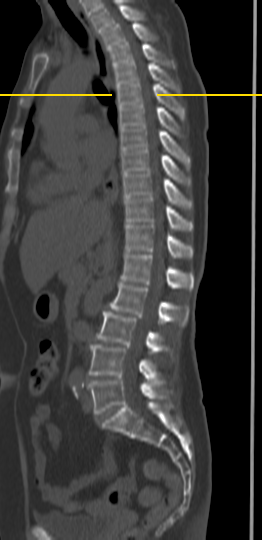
The yellow line on this side view shows where the following axial slice lies.
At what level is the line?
The line crosses the T6 vertebral body.
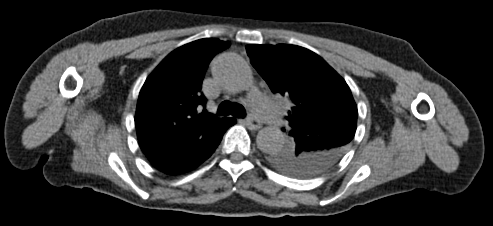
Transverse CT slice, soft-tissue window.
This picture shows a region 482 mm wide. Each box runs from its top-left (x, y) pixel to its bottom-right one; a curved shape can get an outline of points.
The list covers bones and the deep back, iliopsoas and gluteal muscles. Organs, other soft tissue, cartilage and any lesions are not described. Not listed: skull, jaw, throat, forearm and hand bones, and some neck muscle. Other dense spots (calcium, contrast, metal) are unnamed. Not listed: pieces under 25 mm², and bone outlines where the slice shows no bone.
| Structure | Location |
|---|---|
| T6 vertebra | (223, 126) to (250, 154) and (220, 159) to (253, 180) |
| left 2nd rib | (291, 39) to (317, 52) |
| left 3rd rib | (345, 76) to (357, 94) |
| left 4th rib | (358, 103) to (365, 118) |
| left 5th rib | (355, 126) to (364, 142) |
| left 6th rib | (340, 152) to (353, 171) |
| left 7th rib | outline (263, 168) (286, 178) (300, 181) (320, 179) (322, 182) (313, 188) (294, 188) (270, 179) |
| right 2nd rib | (178, 30) to (208, 45) |
| right 3rd rib | (134, 75) to (145, 97) |
| right 4th rib | (126, 115) to (133, 131) |
| right 5th rib | (129, 136) to (137, 152) |
| right 6th rib | (137, 159) to (153, 177) |
| right 7th rib | (180, 161) to (214, 182) |
| sternum | (237, 30) to (261, 42) |
| left humerus | (411, 93) to (434, 119) |
| right humerus | (59, 67) to (82, 97) |
| left scapula | outline (363, 165) (369, 167) (369, 173) (366, 177) (349, 185) (333, 200) (324, 204) (321, 203) (340, 193) |
| right scapula | outline (112, 152) (120, 159) (132, 182) (147, 194) (146, 197) (142, 197) (111, 167) (109, 156) |
| left deep back muscles | (240, 172) to (274, 194) |
| right deep back muscles | (200, 170) to (230, 191) |